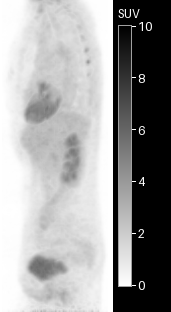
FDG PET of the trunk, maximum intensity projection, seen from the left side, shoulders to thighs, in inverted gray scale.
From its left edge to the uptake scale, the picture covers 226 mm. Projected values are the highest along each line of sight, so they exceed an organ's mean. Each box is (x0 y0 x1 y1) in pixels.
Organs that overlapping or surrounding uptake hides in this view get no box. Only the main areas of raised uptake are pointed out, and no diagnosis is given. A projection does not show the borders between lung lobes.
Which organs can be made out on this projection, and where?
Heart, (22 70 66 125), peak SUV 5.4 in this picture. The liver is at (19 108 89 182), projected value about SUV 2.5. The kidney region is at (58 128 85 191), peak SUV 5.2 in this picture.
There is also increased uptake at (28 256 65 281) on this projection (peak SUV 5.9 in this picture).